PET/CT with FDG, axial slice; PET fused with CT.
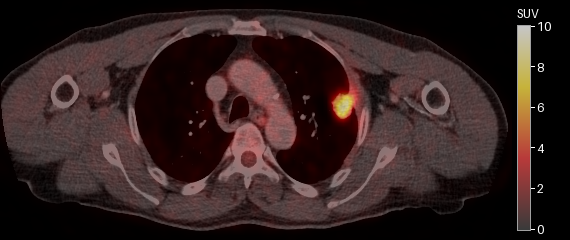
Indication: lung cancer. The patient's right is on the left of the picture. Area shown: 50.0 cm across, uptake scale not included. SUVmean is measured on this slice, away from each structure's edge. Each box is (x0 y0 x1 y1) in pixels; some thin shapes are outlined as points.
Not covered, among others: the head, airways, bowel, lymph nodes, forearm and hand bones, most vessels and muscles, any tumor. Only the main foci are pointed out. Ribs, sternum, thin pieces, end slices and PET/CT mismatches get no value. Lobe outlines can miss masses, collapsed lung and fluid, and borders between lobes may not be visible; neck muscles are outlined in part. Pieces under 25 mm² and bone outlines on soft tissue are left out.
The slice passes through the chest.
Anatomy and uptake:
- Lower lobe of the left lung: (277 146 342 182); mean SUV 0.6
- Lower lobe of the right lung: (201 162 217 178)
- Upper lobe of the left lung: (254 37 356 158); mean SUV 0.6
- Upper lobe of the right lung: (137 35 234 181); mean SUV 0.6
- Aorta: (229 60 296 148); mean SUV 1.4
- Left paraspinal muscles: (252 176 282 202); mean SUV 0.7
- Right paraspinal muscles: (212 176 242 202); mean SUV 0.6
- Left humerus: (421 80 449 114); mean SUV 0.5
- Right humerus: (51 74 78 107); mean SUV 0.6
- Left scapula: outline 386,144 396,146 392,158 378,168 353,197 329,206 331,201 344,199 363,184; mean SUV 0.9
- Right scapula: outline 107,142 114,144 130,181 142,192 156,198 157,202 135,190 123,171 105,157 102,146; mean SUV 0.8
- Sternum: (228 21 265 35)
- Vertebrae (parts of two levels): (218 123 277 181) and (244 177 250 187); mean SUV 1.7
- Right ribs: (152 28 190 59) and (129 108 139 144) and (225 147 230 158) and (149 168 166 184) and (184 176 208 193)
- Left ribs: (309 32 344 65) and (358 111 367 145) and (264 147 281 170) and (329 169 348 187) and (287 176 316 196)
A focus of increased uptake lies in the left lung field, in or next to the upper lobe of the left lung, at (331 87 357 120); SUV up to 8.9 here.